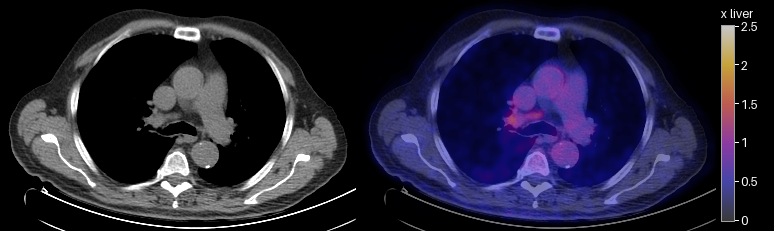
18F-FDG PET/CT, axial view; left: CT; right: fused PET/CT.
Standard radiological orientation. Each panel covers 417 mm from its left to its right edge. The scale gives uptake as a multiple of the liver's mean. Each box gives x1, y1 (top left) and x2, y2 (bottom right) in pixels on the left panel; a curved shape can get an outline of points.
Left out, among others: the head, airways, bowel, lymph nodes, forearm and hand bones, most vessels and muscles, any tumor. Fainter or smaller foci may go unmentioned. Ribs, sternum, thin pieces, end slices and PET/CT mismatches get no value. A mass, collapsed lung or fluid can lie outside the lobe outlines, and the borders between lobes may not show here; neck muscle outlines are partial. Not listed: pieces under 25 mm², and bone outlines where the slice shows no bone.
Thoracic level.
Left lower lobe: x1=198 y1=164 x2=242 y2=185. The right lower lobe is at x1=99 y1=153 x2=165 y2=181. Left upper lobe x1=211 y1=40 x2=283 y2=180: mean uptake 0.2 times the liver's. Right upper lobe, x1=78 y1=35 x2=195 y2=167, mean uptake 0.2 times the liver's. Aorta, x1=173 y1=67 x2=201 y2=98 and x1=191 y1=140 x2=218 y2=167, mean uptake 0.8 times the liver's. Pulmonary artery x1=197 y1=76 x2=226 y2=141: mean uptake 0.8 times the liver's. The left deep back muscles are at x1=181 y1=191 x2=209 y2=206, mean uptake 0.4 times the liver's. Right deep back muscles, x1=140 y1=188 x2=171 y2=205, mean uptake 0.4 times the liver's. The left scapula is at outline 298,154 307,155 309,158 307,160 299,160 295,164 290,176 273,188 262,192 257,197 256,202 245,202 260,190 270,188 285,178 291,172. Right scapula at outline 46,134 51,134 56,138 62,157 69,164 81,170 94,184 93,186 81,172 70,167 62,159 57,146 53,142 46,141 42,138 42,136. Sternum: x1=174 y1=27 x2=199 y2=40. The vertebrae (parts of two levels) are at x1=162 y1=152 x2=188 y2=175 and x1=161 y1=183 x2=191 y2=195 and x1=173 y1=201 x2=176 y2=207, mean uptake 0.7 times the liver's. Right ribs: x1=95 y1=38 x2=119 y2=62 and x1=71 y1=89 x2=77 y2=113 and x1=75 y1=137 x2=95 y2=170 and x1=157 y1=170 x2=163 y2=179 and x1=128 y1=184 x2=147 y2=188. The left ribs are at x1=269 y1=59 x2=286 y2=96 and x1=283 y1=119 x2=291 y2=143 and x1=243 y1=162 x2=272 y2=188.